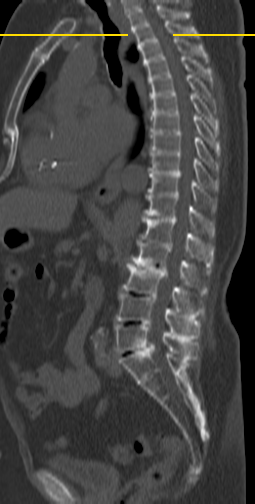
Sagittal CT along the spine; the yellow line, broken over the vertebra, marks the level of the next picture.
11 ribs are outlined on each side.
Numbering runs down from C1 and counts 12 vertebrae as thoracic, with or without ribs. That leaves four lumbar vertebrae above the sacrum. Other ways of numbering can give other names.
Level: T2.
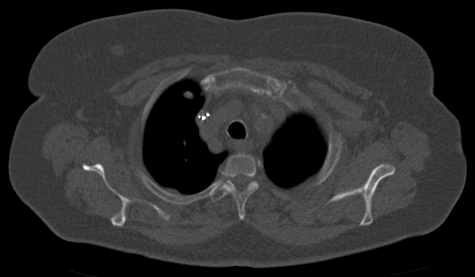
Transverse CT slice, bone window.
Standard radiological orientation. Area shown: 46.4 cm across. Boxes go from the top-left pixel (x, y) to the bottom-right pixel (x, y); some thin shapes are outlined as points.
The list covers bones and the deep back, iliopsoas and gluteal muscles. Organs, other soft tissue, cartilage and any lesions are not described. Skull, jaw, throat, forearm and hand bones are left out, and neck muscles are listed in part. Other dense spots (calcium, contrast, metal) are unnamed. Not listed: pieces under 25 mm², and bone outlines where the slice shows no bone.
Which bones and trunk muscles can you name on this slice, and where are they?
The T2 vertebra is at (225, 154) to (255, 176) and outline (254, 183) (258, 183) (258, 187) (244, 202) (244, 215) (241, 219) (238, 215) (238, 205) (230, 190) (241, 193) (248, 187) (252, 187). The part of T3 is at (210, 180) to (233, 201). Left 2nd rib: (317, 138) to (340, 184). The right 2nd rib is at outline (177, 72) (182, 76) (167, 84) (159, 92) (149, 106) (143, 122) (141, 118) (153, 92) (160, 82). Right 3rd rib at outline (222, 172) (220, 185) (210, 195) (188, 204) (166, 201) (153, 193) (141, 178) (141, 174) (145, 175) (163, 191) (183, 197) (204, 191) (221, 178). Sternum at (211, 67) to (274, 94). Left scapula at outline (383, 162) (393, 165) (395, 170) (378, 183) (371, 207) (372, 220) (361, 224) (364, 199) (356, 194) (334, 201) (334, 196) (341, 190) (361, 184) (371, 170). The right scapula is at outline (96, 163) (102, 165) (106, 180) (114, 190) (130, 199) (148, 199) (163, 215) (148, 203) (140, 201) (133, 207) (128, 204) (125, 221) (121, 225) (114, 224) (111, 217) (119, 211) (120, 199) (98, 173) (83, 168) (84, 164). The left deep back muscles are at (247, 194) to (276, 221). Right deep back muscles at (204, 197) to (236, 221).